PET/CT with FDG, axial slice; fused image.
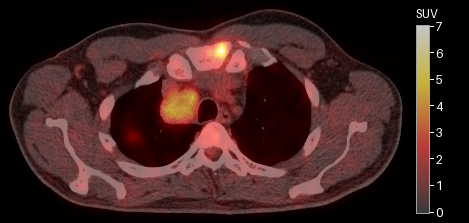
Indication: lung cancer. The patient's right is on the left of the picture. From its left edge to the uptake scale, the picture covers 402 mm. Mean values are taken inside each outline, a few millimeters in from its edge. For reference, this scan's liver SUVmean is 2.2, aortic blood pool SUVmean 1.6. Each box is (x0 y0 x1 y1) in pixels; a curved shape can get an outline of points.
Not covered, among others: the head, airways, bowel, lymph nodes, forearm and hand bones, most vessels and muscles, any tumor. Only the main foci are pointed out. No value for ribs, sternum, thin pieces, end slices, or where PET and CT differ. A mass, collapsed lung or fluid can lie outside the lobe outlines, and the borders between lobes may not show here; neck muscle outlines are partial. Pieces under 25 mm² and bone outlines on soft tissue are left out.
Chest.
Upper lobe of the left lung (230 66 309 163): mean SUV 0.6, well below the liver. Upper lobe of the right lung, (112 81 200 165), mean SUV 0.6, well below the liver. Left paraspinal muscles (218 170 249 194): mean SUV 0.8. The right paraspinal muscles are at (175 169 208 193), mean SUV 0.8. Left clavicle, (225 50 245 71), mean SUV 2.0. Right clavicle, (167 53 191 78), mean SUV 1.9. Left scapula, outline 352,122 365,122 366,128 351,135 343,157 323,172 319,181 322,190 291,196 289,190 292,187 315,178 340,157 346,147, mean SUV 1.1. Right scapula outline 48,118 66,121 67,137 76,155 89,167 100,169 120,182 125,190 122,197 119,198 115,189 98,176 89,179 85,193 71,188 79,169 64,144 61,130 49,126 46,123: mean SUV 1.3. Sternum: (183 42 234 69). Vertebrae (parts of two levels), (197 123 231 146) and outline 224,149 232,160 242,166 245,174 233,171 225,160 214,168 201,162 189,173 181,173 184,164 196,157 200,150 207,160 216,163, mean SUV 1.8. Right ribs: (135 72 159 86) and (100 97 112 119) and (100 133 114 149) and outline 194,143 195,152 171,173 137,176 126,171 120,163 140,167 166,166 185,154. Left ribs at (263 56 276 65) and (306 81 317 105) and (304 129 319 154) and outline 232,143 252,162 280,170 282,173 278,176 267,176 247,171 231,151.
A focus of increased uptake lies in the sternum, at (215 43 225 57); peak above the display maximum of SUV 7. Focal uptake in the chest, right of the midline, next to the upper lobe of the right lung, at (161 90 197 120): SUV up to 5.0 here.